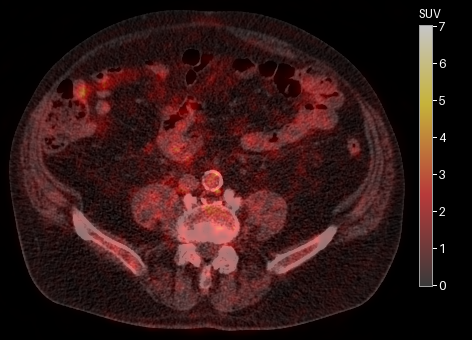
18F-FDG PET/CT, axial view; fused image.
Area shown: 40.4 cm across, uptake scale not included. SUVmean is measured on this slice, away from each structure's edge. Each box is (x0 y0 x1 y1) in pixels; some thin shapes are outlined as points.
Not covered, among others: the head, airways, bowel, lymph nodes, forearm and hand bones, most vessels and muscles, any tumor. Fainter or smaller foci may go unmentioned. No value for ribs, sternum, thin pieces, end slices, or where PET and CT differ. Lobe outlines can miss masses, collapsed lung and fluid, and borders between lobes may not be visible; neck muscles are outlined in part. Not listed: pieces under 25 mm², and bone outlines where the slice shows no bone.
Lower abdomen, at the iliac crests.
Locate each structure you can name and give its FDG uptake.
| Structure | Location | Uptake |
|---|---|---|
| aorta | (202 171 221 190) | SUVmean 2.5 |
| inferior vena cava | (179 174 198 190) | SUVmean 1.6 |
| left deep back muscles | (213 269 268 310) | SUVmean 0.9 |
| right deep back muscles | (145 263 197 307) | SUVmean 0.8 |
| right gluteus medius | (85 244 123 270) | - |
| left psoas | (247 191 284 236) | SUVmean 1.3 |
| right psoas | (133 184 175 225) | SUVmean 1.6 |
| left ilium | outline 332,224 337,228 326,247 283,273 267,270 267,263 278,255 308,243 | SUVmean 1.3 |
| right ilium | outline 73,207 77,207 102,234 132,249 144,264 143,273 136,276 111,251 94,240 82,239 73,228 | SUVmean 1.5 |
| vertebrae (parts of two levels) | (178 197 238 242) and (175 244 194 263) and (221 246 237 267) and (181 251 198 265) and (213 252 232 273) and (199 266 211 288) | SUVmean 2.0 |